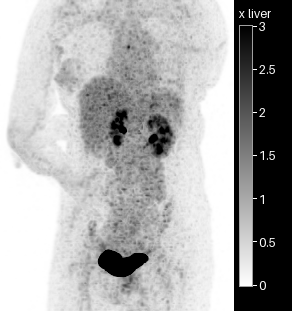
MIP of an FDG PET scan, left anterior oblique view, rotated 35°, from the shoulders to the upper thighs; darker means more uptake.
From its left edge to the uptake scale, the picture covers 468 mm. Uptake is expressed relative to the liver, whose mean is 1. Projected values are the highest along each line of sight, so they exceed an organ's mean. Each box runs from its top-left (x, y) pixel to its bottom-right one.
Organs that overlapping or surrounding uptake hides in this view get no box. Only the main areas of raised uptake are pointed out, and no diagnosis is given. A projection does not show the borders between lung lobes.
| Structure | Location | Uptake |
|---|---|---|
| liver | (75, 75) to (175, 156) | projected value about 1.4 x the liver's mean |
| right kidney | (104, 101) to (132, 150) | peak over 3 x liver, where the scale ends |
| left kidney | (139, 104) to (176, 162) | peak over 3 x liver, where the scale ends |
| urinary bladder | (96, 249) to (149, 277) | peak over 3 x liver, where the scale ends |